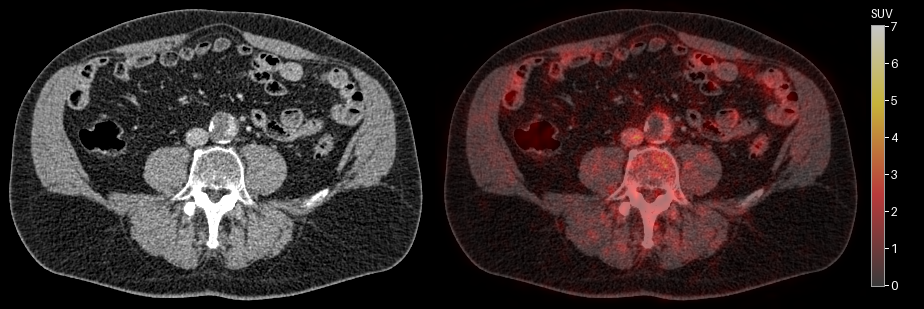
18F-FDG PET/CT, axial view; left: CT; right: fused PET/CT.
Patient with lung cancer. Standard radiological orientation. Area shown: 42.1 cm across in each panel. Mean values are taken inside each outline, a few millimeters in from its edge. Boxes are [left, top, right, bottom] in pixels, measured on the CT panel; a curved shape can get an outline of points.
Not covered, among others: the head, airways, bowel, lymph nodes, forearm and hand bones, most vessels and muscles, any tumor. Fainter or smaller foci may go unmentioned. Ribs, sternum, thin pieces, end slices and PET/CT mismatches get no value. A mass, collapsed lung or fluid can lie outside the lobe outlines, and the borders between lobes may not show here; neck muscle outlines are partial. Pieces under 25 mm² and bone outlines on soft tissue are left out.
Level of the iliac crests.
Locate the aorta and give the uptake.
At [210, 113, 236, 140]; SUVmean about 1.1.
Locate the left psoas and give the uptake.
At [243, 145, 284, 192]; SUVmean about 1.0.
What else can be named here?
Right deep back muscles: [133, 205, 205, 264]; SUVmean about 0.9
Inferior vena cava: [186, 128, 207, 146]; SUVmean about 2.3
Right psoas: [145, 147, 189, 189]; SUVmean about 1.0
Vertebra: [175, 147, 252, 247]; SUVmean about 1.9
Left ilium: [302, 188, 329, 209]
Left deep back muscles: [222, 210, 292, 266]; SUVmean about 0.9